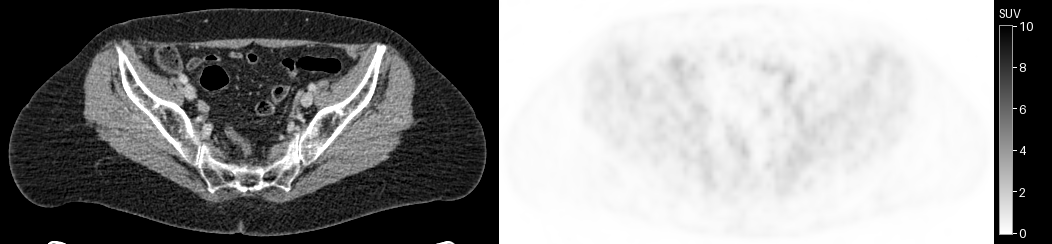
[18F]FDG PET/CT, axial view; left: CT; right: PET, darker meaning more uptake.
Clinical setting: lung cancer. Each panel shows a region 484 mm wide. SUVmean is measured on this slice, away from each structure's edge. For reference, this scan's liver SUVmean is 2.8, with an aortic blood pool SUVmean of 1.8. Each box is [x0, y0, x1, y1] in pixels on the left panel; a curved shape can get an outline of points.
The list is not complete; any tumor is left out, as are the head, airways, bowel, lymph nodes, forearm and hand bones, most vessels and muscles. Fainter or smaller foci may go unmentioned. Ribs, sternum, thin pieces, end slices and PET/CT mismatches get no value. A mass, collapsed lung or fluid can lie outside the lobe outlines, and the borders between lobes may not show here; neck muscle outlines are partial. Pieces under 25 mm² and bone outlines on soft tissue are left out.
Pelvic level.
Left iliac artery: [308, 83, 314, 91]. Right iliac artery at [178, 73, 187, 83]. The left iliac vein is at [300, 92, 313, 106]. Right iliac vein: [183, 83, 194, 98]. The left gluteus maximus is at outline 388,136 396,138 396,145 381,160 337,177 307,194 295,195 292,192 298,180 332,159, SUVmean about 0.6. The right gluteus maximus is at outline 100,127 125,133 193,170 208,194 197,194 118,151 101,137, SUVmean about 0.6. Left gluteus medius, outline 397,63 402,64 410,75 407,122 341,151 331,152 338,139 382,102, SUVmean about 0.8. The right gluteus medius is at outline 97,59 102,59 107,67 108,86 117,102 160,136 168,144 167,148 152,145 131,132 92,122 86,112 86,86 89,70, SUVmean about 0.8. The left gluteus minimus is at outline 385,56 393,59 394,66 381,100 370,112 351,122 372,97 378,67, SUVmean about 0.7. The right gluteus minimus is at outline 108,55 116,58 117,74 123,89 147,115 150,123 141,120 121,102 112,85 106,63, SUVmean about 0.9. The left iliopsoas is at [314, 50, 373, 106], SUVmean about 0.7. Right iliopsoas outline 131,50 158,75 176,79 180,86 177,102 155,94 141,82 128,55: SUVmean about 0.9. Left ilium, outline 378,44 385,49 377,67 371,97 306,165 297,152 301,135 321,109 339,103 357,88 374,60, SUVmean about 1.2. The right ilium is at outline 117,47 127,56 144,86 160,98 176,104 185,113 199,143 196,162 194,158 186,160 181,155 124,89, SUVmean about 1.0. The sacrum is at outline 297,136 299,169 287,191 274,185 252,191 249,187 254,183 248,182 245,191 234,186 220,186 212,192 198,168 203,146 207,147 210,157 221,164 247,166 246,169 273,166 285,157 289,144, SUVmean about 1.2.